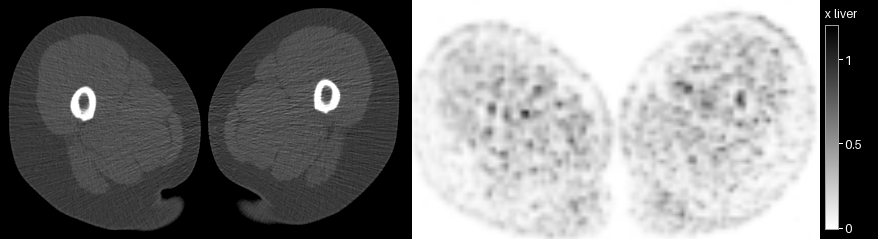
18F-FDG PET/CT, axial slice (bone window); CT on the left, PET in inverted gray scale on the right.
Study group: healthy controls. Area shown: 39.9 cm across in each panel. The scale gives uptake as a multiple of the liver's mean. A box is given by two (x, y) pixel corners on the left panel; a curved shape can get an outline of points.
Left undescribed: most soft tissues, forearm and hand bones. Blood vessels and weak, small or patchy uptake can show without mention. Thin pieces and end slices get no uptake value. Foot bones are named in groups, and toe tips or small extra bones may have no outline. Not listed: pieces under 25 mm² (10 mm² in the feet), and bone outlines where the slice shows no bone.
The slice passes through the thighs.
Left femur, (313, 78)-(340, 114), about 0.3 x liver. The right femur is at (69, 85)-(96, 121), about 0.3 x liver.